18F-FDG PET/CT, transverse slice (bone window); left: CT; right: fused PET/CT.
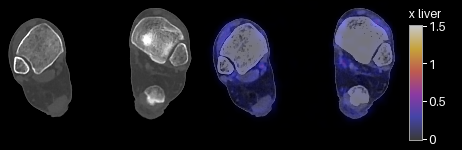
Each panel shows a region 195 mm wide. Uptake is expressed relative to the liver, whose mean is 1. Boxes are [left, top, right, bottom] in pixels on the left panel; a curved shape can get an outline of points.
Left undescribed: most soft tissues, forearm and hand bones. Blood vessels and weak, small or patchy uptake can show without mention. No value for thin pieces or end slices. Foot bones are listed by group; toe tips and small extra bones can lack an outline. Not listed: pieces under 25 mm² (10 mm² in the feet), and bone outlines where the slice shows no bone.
The slice passes through the ankles or feet.
Structures:
- Left fibula: [169, 42, 188, 67]; mean uptake 0.1 times the liver's
- Right fibula: [14, 55, 30, 74]
- Left tibia: [131, 15, 183, 64]; mean uptake 0.1 times the liver's
- Right tibia: [16, 23, 64, 74]; mean uptake 0.1 times the liver's
- Left tarsal bones: [141, 85, 165, 110]